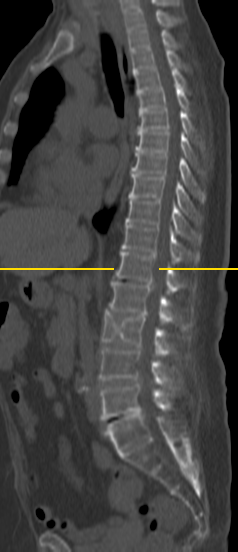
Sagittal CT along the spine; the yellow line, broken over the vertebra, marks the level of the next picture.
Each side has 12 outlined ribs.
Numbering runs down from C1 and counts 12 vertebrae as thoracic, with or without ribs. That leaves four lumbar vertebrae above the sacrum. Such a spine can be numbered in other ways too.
The line runs through the body of T12.
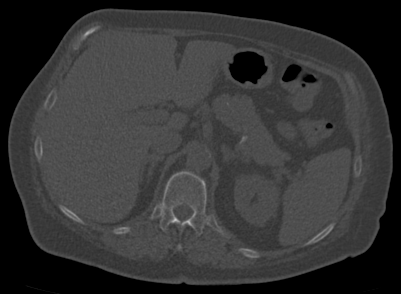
Axial CT, bone window.
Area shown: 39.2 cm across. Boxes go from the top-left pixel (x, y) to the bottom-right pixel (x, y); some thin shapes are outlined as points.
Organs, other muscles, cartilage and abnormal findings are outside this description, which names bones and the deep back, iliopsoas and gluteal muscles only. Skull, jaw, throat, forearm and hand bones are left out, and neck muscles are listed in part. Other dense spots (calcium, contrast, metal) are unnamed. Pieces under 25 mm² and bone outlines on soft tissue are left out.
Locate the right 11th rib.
At (113, 227) to (129, 232).
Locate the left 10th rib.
At (307, 223) to (335, 243).
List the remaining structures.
Right deep back muscles: (108, 224) to (175, 257)
Right 9th rib: (34, 136) to (41, 158)
Left 12th rib: (214, 223) to (223, 232)
Left 9th rib: (354, 156) to (361, 174)
Left 11th rib: (240, 249) to (259, 257)
Left deep back muscles: (185, 232) to (239, 266)
Right 8th rib: (45, 89) to (56, 106)
Right 12th rib: (151, 205) to (160, 217)
T12 vertebra: (159, 170) to (206, 234)
Right 10th rib: (59, 204) to (82, 222)